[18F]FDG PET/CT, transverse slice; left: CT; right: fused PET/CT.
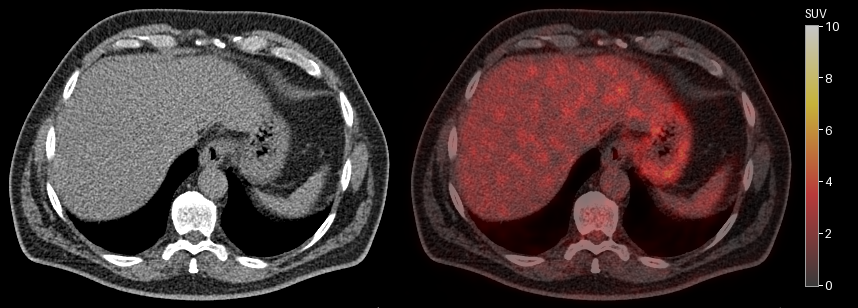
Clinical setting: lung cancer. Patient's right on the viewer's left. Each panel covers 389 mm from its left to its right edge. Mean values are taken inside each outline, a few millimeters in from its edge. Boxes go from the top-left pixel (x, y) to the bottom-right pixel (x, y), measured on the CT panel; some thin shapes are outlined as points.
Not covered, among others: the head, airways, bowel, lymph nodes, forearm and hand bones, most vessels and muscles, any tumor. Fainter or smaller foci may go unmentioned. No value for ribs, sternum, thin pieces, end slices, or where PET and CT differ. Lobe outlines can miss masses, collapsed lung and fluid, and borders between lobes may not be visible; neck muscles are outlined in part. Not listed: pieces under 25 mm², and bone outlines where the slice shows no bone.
Lower chest and upper abdomen.
| Structure | Location | Uptake |
|---|---|---|
| liver | (54, 56) to (270, 218) | mean SUV 2.2 |
| lower lobe of the left lung | (222, 171) to (329, 256) | mean SUV 0.4 |
| lower lobe of the right lung | outline (191, 149) (196, 152) (195, 168) (188, 172) (170, 197) (164, 232) (141, 252) (111, 252) (83, 235) (72, 221) (71, 216) (88, 223) (118, 222) (135, 216) (156, 195) (171, 166) | mean SUV 0.5 |
| spleen | (253, 172) to (322, 216) | mean SUV 1.8 |
| stomach with its contents | (234, 111) to (289, 184) | mean SUV 2.4; in or next to it: SUV up to 4.4 here |
| aorta | (197, 168) to (227, 198) | mean SUV 1.3 |
| IVC | (174, 136) to (196, 151) | mean SUV 1.4 |
| left paraspinal muscles | (199, 254) to (247, 279) | mean SUV 0.7 |
| right paraspinal muscles | (139, 253) to (187, 276) | mean SUV 0.9 |
| vertebrae (parts of two levels) | (162, 192) to (225, 260) and (189, 259) to (196, 272) | mean SUV 1.7 |
| right ribs | (63, 72) to (76, 99) and (46, 129) to (55, 159) and (48, 185) to (64, 219) and (105, 256) to (141, 265) | - |
| left ribs | (313, 68) to (319, 75) and (340, 94) to (352, 125) and (342, 160) to (350, 190) and (302, 216) to (333, 250) and (237, 257) to (265, 267) | - |